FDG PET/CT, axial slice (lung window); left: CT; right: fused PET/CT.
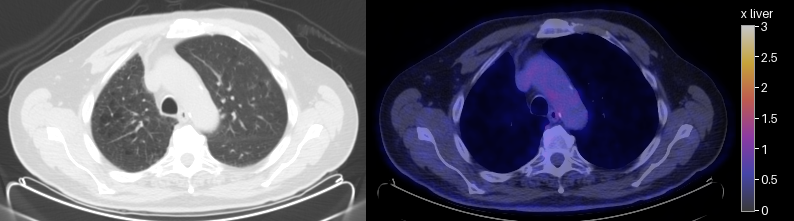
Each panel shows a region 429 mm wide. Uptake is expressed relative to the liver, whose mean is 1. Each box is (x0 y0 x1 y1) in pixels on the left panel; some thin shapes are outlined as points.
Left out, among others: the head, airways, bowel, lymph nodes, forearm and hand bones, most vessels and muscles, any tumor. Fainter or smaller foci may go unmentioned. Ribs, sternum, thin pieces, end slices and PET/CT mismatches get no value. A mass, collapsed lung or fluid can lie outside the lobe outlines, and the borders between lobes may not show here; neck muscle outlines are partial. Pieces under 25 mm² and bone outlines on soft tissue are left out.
Chest.
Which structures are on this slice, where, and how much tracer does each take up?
[{"structure": "lower lobe of the left lung", "location": "(207 138 279 167)", "uptake": "about 0.2 x liver"}, {"structure": "upper lobe of the left lung", "location": "(175 35 287 140)", "uptake": "about 0.2 x liver"}, {"structure": "upper lobe of the right lung", "location": "(91 54 177 172)", "uptake": "about 0.2 x liver"}, {"structure": "aorta", "location": "(160 58 216 128)", "uptake": "about 0.7 x liver"}, {"structure": "left paraspinal muscles", "location": "(194 172 220 189)", "uptake": "about 0.3 x liver"}, {"structure": "right paraspinal muscles", "location": "(154 174 185 190)", "uptake": "about 0.3 x liver"}, {"structure": "left scapula", "location": "outline 315,124 321,126 318,135 305,141 296,157 265,185 264,183 277,169 295,155 308,130"}, {"structure": "right scapula", "location": "outline 47,128 56,128 62,135 70,156 112,191 100,192 93,177 71,160 63,143 48,137"}, {"structure": "sternum", "location": "(168 19 202 37)"}, {"structure": "vertebrae (parts of two levels)", "location": "(157 126 218 176) and (188 185 192 192)"}, {"structure": "right ribs", "location": "(102 49 132 81) and (83 96 92 121) and (85 136 99 162) and (147 149 172 173) and (111 171 145 181)"}, {"structure": "left ribs", "location": "(235 34 256 51) and (272 69 285 87) and (288 100 296 124) and outline 285,138 289,141 284,150 271,164 262,169 269,161 272,153 and (202 147 222 167)"}]